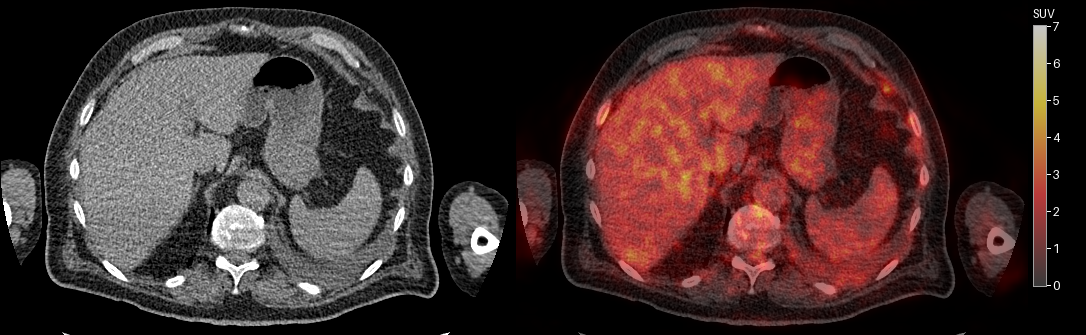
PET/CT with FDG, axial slice; left: CT; right: fused PET/CT.
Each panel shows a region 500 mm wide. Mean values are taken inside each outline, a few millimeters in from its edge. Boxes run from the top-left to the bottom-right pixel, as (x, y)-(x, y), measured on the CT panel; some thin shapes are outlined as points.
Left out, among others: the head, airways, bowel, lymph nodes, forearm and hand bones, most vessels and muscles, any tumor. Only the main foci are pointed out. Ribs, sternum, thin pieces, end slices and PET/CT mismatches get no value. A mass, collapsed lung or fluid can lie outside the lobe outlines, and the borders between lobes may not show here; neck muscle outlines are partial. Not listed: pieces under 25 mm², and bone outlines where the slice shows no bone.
Abdominal level.
[{"structure": "right adrenal gland", "location": "(194, 181)-(200, 197)"}, {"structure": "liver", "location": "(80, 53)-(268, 269)", "uptake": "SUVmean 2.5"}, {"structure": "spleen", "location": "(289, 167)-(380, 257)", "uptake": "SUVmean 1.9, below the liver"}, {"structure": "stomach", "location": "(243, 54)-(323, 189)", "uptake": "SUVmean 1.6, below the liver"}, {"structure": "aorta", "location": "(237, 181)-(270, 209)", "uptake": "SUVmean 1.9, below the liver"}, {"structure": "inferior vena cava", "location": "(195, 158)-(214, 173)", "uptake": "SUVmean 3.5, above the liver"}, {"structure": "portal and splenic vein", "location": "(186, 119)-(194, 130)"}, {"structure": "left deep back muscles", "location": "(243, 273)-(294, 304)", "uptake": "SUVmean 0.8"}, {"structure": "right deep back muscles", "location": "(177, 271)-(230, 301)", "uptake": "SUVmean 0.8"}, {"structure": "left humerus", "location": "(471, 227)-(498, 254)", "uptake": "SUVmean 0.9"}, {"structure": "right humerus", "location": "(1, 199)-(11, 225)"}, {"structure": "vertebrae (parts of two levels)", "location": "(214, 205)-(262, 233) and outline (218, 261) (227, 261) (235, 267) (254, 262) (257, 267) (256, 269) (244, 270) (235, 283) (231, 271) (218, 267)"}, {"structure": "right ribs", "location": "(81, 102)-(93, 125) and (71, 161)-(77, 178) and (75, 204)-(84, 225) and (105, 262)-(127, 280) and (167, 276)-(184, 285)"}, {"structure": "left ribs", "location": "(393, 112)-(404, 135) and (405, 166)-(411, 184) and (393, 209)-(403, 229) and (360, 261)-(380, 279) and (298, 283)-(318, 293)"}]